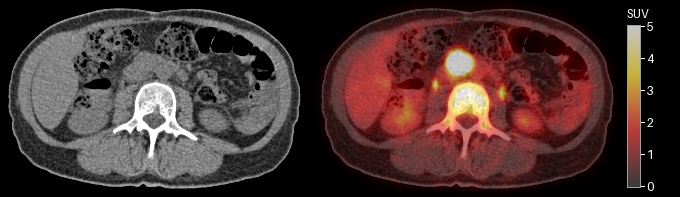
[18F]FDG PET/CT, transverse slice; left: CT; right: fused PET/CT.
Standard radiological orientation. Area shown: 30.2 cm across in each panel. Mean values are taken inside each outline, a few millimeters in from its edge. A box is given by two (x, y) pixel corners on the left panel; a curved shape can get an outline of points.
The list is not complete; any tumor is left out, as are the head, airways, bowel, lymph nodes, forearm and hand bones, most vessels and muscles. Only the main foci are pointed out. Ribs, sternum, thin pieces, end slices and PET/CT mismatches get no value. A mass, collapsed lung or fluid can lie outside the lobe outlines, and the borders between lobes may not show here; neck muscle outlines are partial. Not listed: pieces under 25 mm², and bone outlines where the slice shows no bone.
The slice passes through the abdomen.
[{"structure": "left kidney", "location": "(199, 109)-(226, 131)", "uptake": "SUVmean 2.1, above the liver"}, {"structure": "right kidney", "location": "(68, 110)-(106, 132)"}, {"structure": "liver", "location": "(31, 32)-(84, 128)"}, {"structure": "aorta", "location": "(153, 62)-(172, 78)"}, {"structure": "inferior vena cava", "location": "(124, 64)-(146, 80)"}, {"structure": "left deep back muscles", "location": "(158, 138)-(218, 175)", "uptake": "SUVmean 0.7"}, {"structure": "right deep back muscles", "location": "(81, 135)-(147, 174)", "uptake": "SUVmean 0.8"}, {"structure": "left psoas", "location": "(178, 89)-(192, 126)", "uptake": "SUVmean 1.0"}, {"structure": "right psoas", "location": "(115, 87)-(132, 120)", "uptake": "SUVmean 1.0"}, {"structure": "vertebra", "location": "outline (152, 82) (172, 90) (175, 121) (195, 138) (161, 129) (155, 135) (150, 154) (147, 129) (115, 129) (135, 115) (139, 90)", "uptake": "SUVmean 4.2"}]
There is increased uptake at (133, 50)-(159, 75) (peak above SUV 5, the top of the scale).